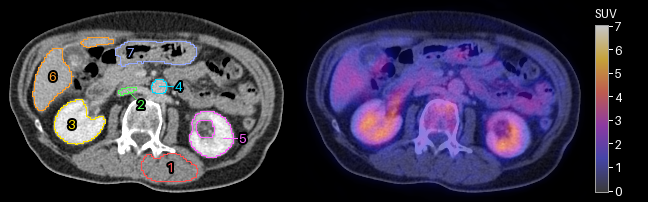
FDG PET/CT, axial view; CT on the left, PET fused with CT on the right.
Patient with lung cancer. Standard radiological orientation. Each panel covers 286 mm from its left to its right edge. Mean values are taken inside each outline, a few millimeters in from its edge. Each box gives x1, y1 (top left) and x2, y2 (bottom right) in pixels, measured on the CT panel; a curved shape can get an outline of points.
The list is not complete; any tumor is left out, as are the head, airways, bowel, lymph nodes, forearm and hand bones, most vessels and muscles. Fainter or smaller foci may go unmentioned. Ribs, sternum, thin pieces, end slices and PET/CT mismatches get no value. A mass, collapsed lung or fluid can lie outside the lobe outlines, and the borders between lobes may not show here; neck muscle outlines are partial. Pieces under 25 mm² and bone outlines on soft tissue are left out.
Abdomen.
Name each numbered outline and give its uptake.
1: left deep back muscles, SUVmean 0.9
2: inferior vena cava
3: right kidney, SUVmean 3.5, above the liver
4: aorta
5: left kidney, SUVmean 3.2, above the liver
6: liver, SUVmean 2.3
7: stomach, SUVmean 1.6, below the liver
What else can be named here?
Gallbladder: x1=63 y1=44 x2=86 y2=69; SUVmean 1.3, below the liver
Pancreas: x1=107 y1=62 x2=142 y2=84; SUVmean 2.0, similar to the liver
Right deep back muscles: x1=77 y1=148 x2=134 y2=175; SUVmean 0.8
Left psoas: x1=164 y1=108 x2=177 y2=143; SUVmean 0.9
Right psoas: x1=109 y1=107 x2=117 y2=136
Vertebra: x1=117 y1=99 x2=174 y2=153; SUVmean 2.6
Right rib: x1=35 y1=119 x2=40 y2=129
On PET there is increased uptake at x1=201 y1=128 x2=218 y2=148, in or next to the left kidney (peak SUV 4.6 in this picture). Increased uptake in or close to the right kidney lies at x1=65 y1=116 x2=77 y2=129 and x1=78 y1=129 x2=89 y2=137; brightest of these: peak SUV 4.8 in this picture.